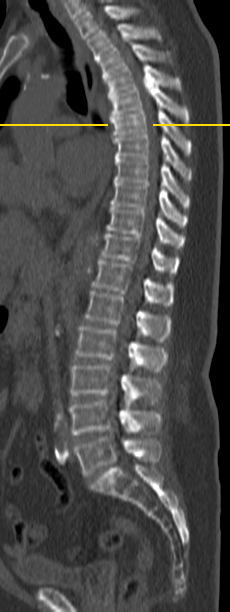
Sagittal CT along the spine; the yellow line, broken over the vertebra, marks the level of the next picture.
The slice is at T6.
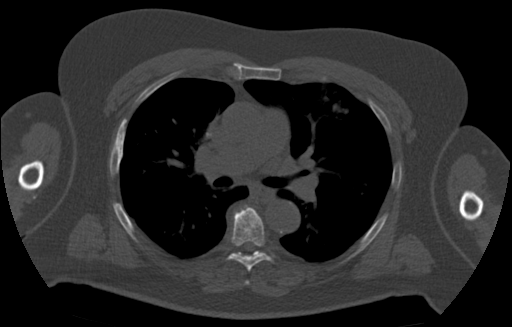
Axial CT, bone window.
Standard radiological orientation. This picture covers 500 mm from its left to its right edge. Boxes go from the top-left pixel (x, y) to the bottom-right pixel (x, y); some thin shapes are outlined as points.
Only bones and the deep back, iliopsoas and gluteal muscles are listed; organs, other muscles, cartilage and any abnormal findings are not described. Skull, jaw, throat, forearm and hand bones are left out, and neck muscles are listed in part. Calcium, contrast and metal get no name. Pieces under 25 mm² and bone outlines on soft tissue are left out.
[{"structure": "T6 vertebra", "location": "(232, 207) to (264, 247) and (226, 251) to (274, 269)"}, {"structure": "left 4th rib", "location": "(369, 100) to (390, 132)"}, {"structure": "left 5th rib", "location": "(392, 163) to (400, 190)"}, {"structure": "left 6th rib", "location": "outline (383, 216) (387, 216) (384, 224) (367, 246) (345, 261) (340, 262) (347, 259) (358, 249) (363, 237) (374, 226) (374, 223)"}, {"structure": "right 4th rib", "location": "(135, 73) to (179, 102)"}, {"structure": "right 5th rib", "location": "(111, 125) to (123, 176)"}, {"structure": "right 6th rib", "location": "(114, 203) to (137, 241)"}, {"structure": "sternum", "location": "(240, 65) to (281, 79)"}, {"structure": "left humerus", "location": "(459, 190) to (483, 220)"}, {"structure": "right humerus", "location": "(18, 160) to (43, 191)"}, {"structure": "left deep back muscles", "location": "(254, 263) to (297, 289)"}, {"structure": "right deep back muscles", "location": "(200, 262) to (242, 286)"}]